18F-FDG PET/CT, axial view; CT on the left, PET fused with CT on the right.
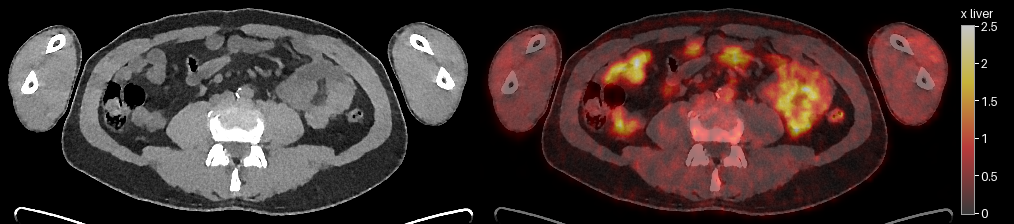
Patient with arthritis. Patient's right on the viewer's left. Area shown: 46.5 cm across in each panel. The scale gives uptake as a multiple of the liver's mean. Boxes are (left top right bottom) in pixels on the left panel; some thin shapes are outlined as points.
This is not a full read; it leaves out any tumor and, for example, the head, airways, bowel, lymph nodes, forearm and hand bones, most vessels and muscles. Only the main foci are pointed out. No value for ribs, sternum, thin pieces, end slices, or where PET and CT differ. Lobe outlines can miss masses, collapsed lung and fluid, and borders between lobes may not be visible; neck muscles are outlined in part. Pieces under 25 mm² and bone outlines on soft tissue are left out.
The slice passes through the abdomen.
[{"structure": "aorta", "location": "(238 86 252 101)"}, {"structure": "left deep back muscles", "location": "(244 154 311 197)", "uptake": "mean uptake 0.3 times the liver's"}, {"structure": "right deep back muscles", "location": "(161 154 228 197)", "uptake": "mean uptake 0.3 times the liver's"}, {"structure": "left psoas", "location": "(264 103 300 142)", "uptake": "mean uptake 0.3 times the liver's"}, {"structure": "right psoas", "location": "(167 103 208 143)", "uptake": "mean uptake 0.4 times the liver's"}, {"structure": "vertebrae (parts of two levels)", "location": "(205 108 267 167) and (211 154 226 165) and (244 156 260 167) and (230 172 240 188)"}]
There is also increased uptake at (154 58 160 68), (313 127 319 132), (136 67 145 69) and (253 53 257 61) (highest among them: peak above 2.5 times the liver's mean, the top of the scale), outside the named organs.